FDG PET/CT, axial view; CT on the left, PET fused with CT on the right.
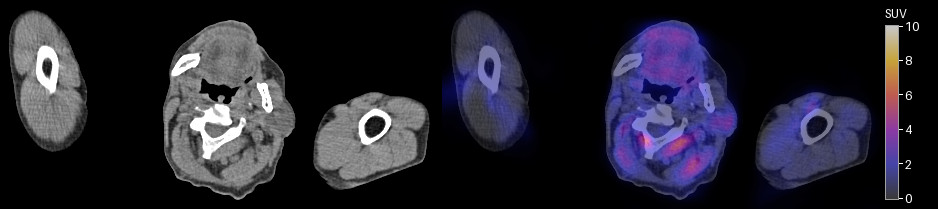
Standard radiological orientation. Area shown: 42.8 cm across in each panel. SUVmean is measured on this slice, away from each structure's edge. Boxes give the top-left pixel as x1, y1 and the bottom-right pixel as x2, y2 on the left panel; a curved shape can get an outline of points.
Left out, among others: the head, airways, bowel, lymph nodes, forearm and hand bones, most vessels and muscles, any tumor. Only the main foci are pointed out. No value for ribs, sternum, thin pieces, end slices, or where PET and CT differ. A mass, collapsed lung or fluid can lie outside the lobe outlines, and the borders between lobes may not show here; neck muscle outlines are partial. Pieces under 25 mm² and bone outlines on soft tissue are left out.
Level of the upper cervical spine.
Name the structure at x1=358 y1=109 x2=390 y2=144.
Left humerus, SUVmean 0.5.
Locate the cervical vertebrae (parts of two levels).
At x1=215 y1=105 x2=228 y2=115 and x1=191 y1=108 x2=231 y2=130 and outline 241,117 245,119 245,123 240,132 212,150 208,158 203,156 201,131 205,131 207,136 214,139 237,127.
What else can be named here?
Right humerus: x1=36 y1=45 x2=58 y2=93; SUVmean 1.1
There is a focus of increased uptake at the level of the upper neck, left of the midline, next to the spine (peak SUV 5.4 in this picture), at x1=219 y1=130 x2=257 y2=158. A focus of increased uptake lies at the level of the upper neck, right of the midline, next to the spine, at x1=194 y1=131 x2=207 y2=148; peak SUV 5.3 in this picture. A focus of increased uptake lies at the level of the upper neck, left of the midline, behind the spine, at x1=238 y1=153 x2=268 y2=179; peak SUV 4.7 in this picture. An area of increased uptake lies at the level of the upper neck, over 4 cm in front of the spine, near the midline, covering x1=200 y1=27 x2=257 y2=91; peak SUV 3.5 in this picture. Focal uptake at the level of the upper neck, far left of the midline, at x1=269 y1=114 x2=291 y2=130: peak SUV 3.4 in this picture. There is a focus of increased uptake at the level of the upper neck, right of the midline, next to the spine (peak SUV 3.3 in this picture), at x1=177 y1=118 x2=189 y2=135. At the edge of a vertebra, degenerative change or muscle can take up FDG; infection, inflammation or a tumor can look the same.